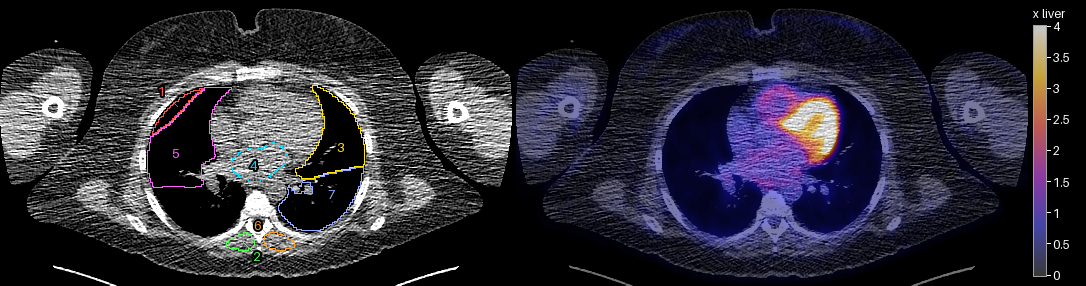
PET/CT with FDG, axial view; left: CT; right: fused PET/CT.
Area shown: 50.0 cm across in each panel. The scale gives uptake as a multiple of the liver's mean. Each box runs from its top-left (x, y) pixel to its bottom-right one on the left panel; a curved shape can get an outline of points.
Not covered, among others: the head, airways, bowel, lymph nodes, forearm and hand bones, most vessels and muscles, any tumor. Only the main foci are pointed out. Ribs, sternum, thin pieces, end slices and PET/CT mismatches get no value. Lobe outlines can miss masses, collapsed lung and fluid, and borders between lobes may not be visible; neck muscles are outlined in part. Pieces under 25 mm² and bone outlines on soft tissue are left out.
The slice passes through the chest.
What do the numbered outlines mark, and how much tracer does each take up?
1: right upper lobe
2: right deep back muscles, mean uptake 0.3 times the liver's
3: left upper lobe, mean uptake 0.3 times the liver's
4: left atrium, mean uptake 1.1 times the liver's
5: right middle lobe, mean uptake 0.3 times the liver's
6: left deep back muscles, mean uptake 0.4 times the liver's
7: left lower lobe, mean uptake 0.4 times the liver's
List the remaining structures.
Right lower lobe: (153, 185) to (244, 235); mean uptake 0.3 times the liver's
Myocardium: outline (294, 97) (314, 98) (323, 112) (319, 142) (310, 153) (302, 156) (295, 156) (288, 149) (305, 142) (311, 133) (314, 117) (307, 107) (294, 108) (277, 127) (264, 121); over 4 x liver, where the scale ends
Right atrium: (209, 111) to (236, 151); mean uptake 0.9 times the liver's
Left ventricle: (264, 106) to (313, 148); mean uptake 3.2 times the liver's
Right ventricle: (235, 86) to (294, 119); mean uptake 1.4 times the liver's
Aorta: (265, 179) to (286, 200); mean uptake 0.9 times the liver's
Left humerus: (447, 101) to (468, 122); mean uptake 0.3 times the liver's
Right humerus: (42, 96) to (63, 117); mean uptake 0.3 times the liver's
Left scapula: (372, 218) to (382, 229)
Right scapula: (128, 216) to (145, 231)
Sternum: (236, 68) to (266, 80)
Vertebrae (parts of two levels): (246, 194) to (270, 216) and (246, 219) to (253, 227) and (263, 219) to (271, 227) and (248, 226) to (271, 241)
Right ribs: (151, 98) to (173, 122) and (140, 151) to (145, 168) and (147, 192) to (168, 225) and (207, 211) to (246, 242)
Left ribs: (335, 92) to (356, 110) and (365, 132) to (371, 151) and (354, 177) to (368, 211) and (270, 210) to (309, 238)